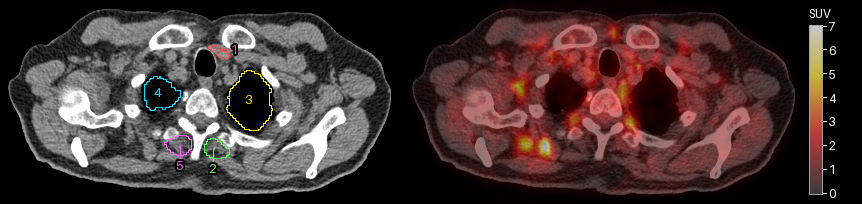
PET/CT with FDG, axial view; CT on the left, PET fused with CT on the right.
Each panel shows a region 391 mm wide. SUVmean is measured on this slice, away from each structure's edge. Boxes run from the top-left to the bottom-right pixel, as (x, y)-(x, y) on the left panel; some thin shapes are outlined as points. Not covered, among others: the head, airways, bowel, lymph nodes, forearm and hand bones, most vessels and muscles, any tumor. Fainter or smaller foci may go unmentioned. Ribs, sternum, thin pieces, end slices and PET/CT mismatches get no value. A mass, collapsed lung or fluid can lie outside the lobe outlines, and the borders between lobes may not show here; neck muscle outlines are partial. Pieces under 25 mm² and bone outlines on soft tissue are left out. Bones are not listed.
The slice passes through the thoracic inlet.
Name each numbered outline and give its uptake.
1: left thyroid lobe
2: left deep back muscles, SUVmean 0.9
3: left upper lobe, SUVmean 0.5
4: right upper lobe
5: right deep back muscles, SUVmean 0.7
There is a focus of increased uptake in the lower neck or upper chest, right of the midline (peak above SUV 7, the top of the scale), at (112, 134)-(147, 159). A focus of increased uptake lies in the lower neck or upper chest, right of the midline, at (107, 76)-(122, 99); peak SUV 5.4 in this picture. Focal uptake in the lower neck or upper chest, left of the midline, next to the spine and the left upper lobe, at (218, 113)-(232, 133): peak SUV 4.9 in this picture. There is a focus of increased uptake in the lower neck or upper chest, near the midline (peak SUV 4.3 in this picture), at (205, 27)-(212, 39). Focal uptake in the lower neck or upper chest, left of the midline, next to the spine and the left upper lobe, at (211, 70)-(226, 105): peak SUV 4.3 in this picture. Focal uptake in the lower neck or upper chest, right of the midline, next to the spine, at (165, 113)-(176, 127): peak SUV 4.0 in this picture.